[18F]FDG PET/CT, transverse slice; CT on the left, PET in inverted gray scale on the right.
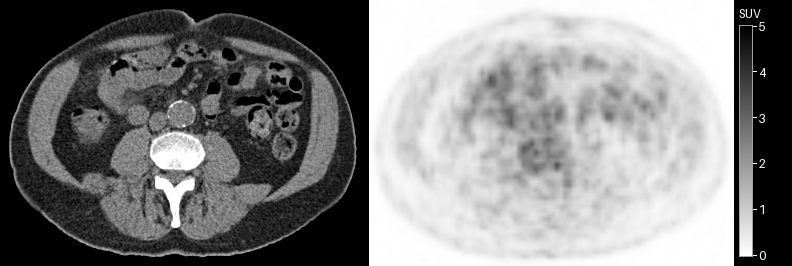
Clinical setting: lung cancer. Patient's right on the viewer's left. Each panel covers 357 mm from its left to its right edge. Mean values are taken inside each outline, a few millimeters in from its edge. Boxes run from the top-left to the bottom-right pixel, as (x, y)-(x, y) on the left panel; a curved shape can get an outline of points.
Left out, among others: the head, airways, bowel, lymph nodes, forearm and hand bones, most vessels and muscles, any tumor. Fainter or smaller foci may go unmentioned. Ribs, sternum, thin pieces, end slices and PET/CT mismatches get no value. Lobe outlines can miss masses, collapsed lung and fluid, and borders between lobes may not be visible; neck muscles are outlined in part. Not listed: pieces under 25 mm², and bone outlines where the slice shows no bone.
Abdomen.
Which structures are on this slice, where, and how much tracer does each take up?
[{"structure": "aorta", "location": "(167, 100)-(195, 127)", "uptake": "mean SUV 2.3"}, {"structure": "IVC", "location": "(149, 113)-(166, 128)", "uptake": "mean SUV 2.0"}, {"structure": "left paraspinal muscles", "location": "(183, 189)-(243, 236)", "uptake": "mean SUV 0.8"}, {"structure": "right paraspinal muscles", "location": "(104, 188)-(168, 236)", "uptake": "mean SUV 0.8"}, {"structure": "left psoas muscle", "location": "(204, 134)-(237, 179)", "uptake": "mean SUV 1.1"}, {"structure": "right psoas muscle", "location": "(112, 128)-(149, 173)", "uptake": "mean SUV 1.3"}, {"structure": "vertebra", "location": "(150, 133)-(203, 168) and outline (156, 179) (166, 180) (173, 188) (186, 180) (192, 180) (194, 185) (180, 196) (177, 205) (177, 227) (172, 225) (169, 199) (162, 188) (156, 187)", "uptake": "mean SUV 2.1"}]